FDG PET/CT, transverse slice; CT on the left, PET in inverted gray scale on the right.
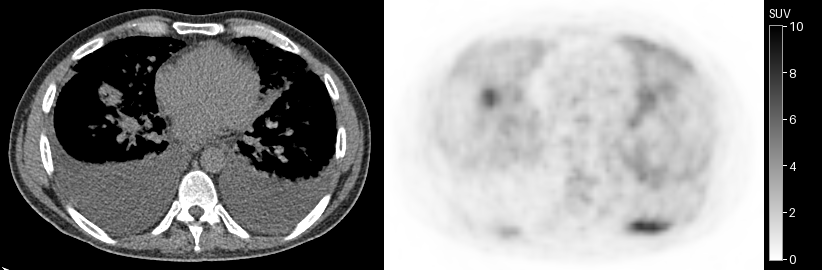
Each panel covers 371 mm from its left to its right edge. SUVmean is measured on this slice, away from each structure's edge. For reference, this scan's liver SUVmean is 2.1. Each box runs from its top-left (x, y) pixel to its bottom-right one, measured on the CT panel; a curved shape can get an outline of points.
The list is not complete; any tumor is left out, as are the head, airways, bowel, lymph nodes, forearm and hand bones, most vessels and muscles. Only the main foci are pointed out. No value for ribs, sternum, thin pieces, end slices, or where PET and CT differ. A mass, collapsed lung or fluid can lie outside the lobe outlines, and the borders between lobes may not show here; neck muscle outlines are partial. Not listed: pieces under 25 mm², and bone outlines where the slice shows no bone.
Chest.
[{"structure": "myocardium", "location": "outline (238, 61) (251, 64) (259, 73) (260, 103) (250, 120) (234, 125) (232, 118) (251, 97) (249, 77) (238, 74) (222, 85) (201, 87) (215, 73)", "uptake": "SUVmean 2.4, similar to the liver"}, {"structure": "left atrium", "location": "(174, 104) to (230, 140)", "uptake": "SUVmean 1.8, similar to the liver"}, {"structure": "right atrium", "location": "(154, 64) to (194, 116)", "uptake": "SUVmean 1.5, below the liver"}, {"structure": "left ventricle", "location": "(200, 75) to (251, 119)", "uptake": "SUVmean 1.7, below the liver"}, {"structure": "right ventricle", "location": "(177, 41) to (239, 89)", "uptake": "SUVmean 1.4, below the liver"}, {"structure": "aorta", "location": "(200, 147) to (225, 172)", "uptake": "SUVmean 1.5, below the liver"}, {"structure": "left deep back muscles", "location": "(201, 229) to (242, 249)", "uptake": "SUVmean 0.7"}, {"structure": "right deep back muscles", "location": "(154, 229) to (191, 249)", "uptake": "SUVmean 0.8"}, {"structure": "sternum", "location": "(173, 22) to (216, 34)"}, {"structure": "vertebrae (parts of two levels)", "location": "(178, 171) to (218, 222) and (188, 226) to (201, 242)", "uptake": "SUVmean 2.3"}, {"structure": "right ribs", "location": "(72, 40) to (102, 59) and (43, 86) to (54, 112) and (41, 137) to (53, 174) and (152, 202) to (179, 234) and outline (70, 209) (102, 230) (114, 242) (106, 242) (89, 233) (75, 220)"}, {"structure": "left ribs", "location": "(275, 33) to (297, 52) and (324, 75) to (337, 100) and (337, 127) to (343, 159) and outline (326, 197) (328, 197) (327, 203) (319, 216) (296, 236) (284, 239) and outline (217, 204) (247, 233) (246, 238) (229, 230) (215, 211)"}]
A focus of increased uptake lies in the chest, left of the midline, at (245, 219) to (285, 233); peak SUV 7.8 in this picture. Focal uptake in the chest, right of the midline, at (98, 88) to (116, 108): peak SUV 6.6 in this picture.